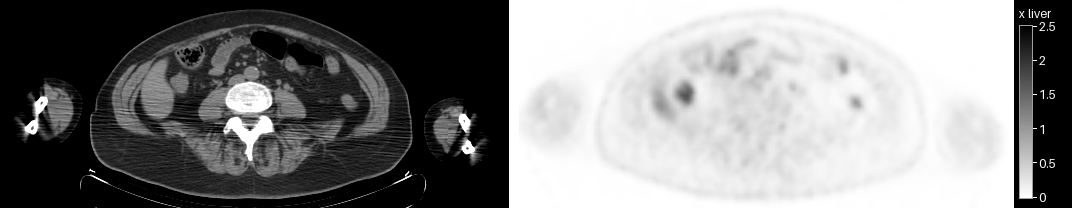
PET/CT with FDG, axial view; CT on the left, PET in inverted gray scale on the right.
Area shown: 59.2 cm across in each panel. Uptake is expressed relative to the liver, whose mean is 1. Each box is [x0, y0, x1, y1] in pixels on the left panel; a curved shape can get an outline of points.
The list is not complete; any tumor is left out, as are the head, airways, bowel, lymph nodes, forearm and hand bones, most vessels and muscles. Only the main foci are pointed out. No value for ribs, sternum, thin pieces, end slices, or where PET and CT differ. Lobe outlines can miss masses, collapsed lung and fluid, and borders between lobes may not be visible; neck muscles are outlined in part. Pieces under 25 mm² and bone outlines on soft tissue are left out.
Abdominal level.
Structures:
Liver: [141, 59, 173, 118]
Aorta: [244, 66, 259, 78]
Inferior vena cava: [229, 74, 243, 83]
Left deep back muscles: [256, 135, 309, 175]; mean uptake 0.3 times the liver's
Right deep back muscles: [191, 134, 244, 173]; mean uptake 0.3 times the liver's
Left psoas: [275, 89, 303, 116]; mean uptake 0.2 times the liver's
Right psoas: [199, 88, 225, 119]; mean uptake 0.3 times the liver's
Vertebrae (parts of two levels): [226, 83, 271, 111] and [261, 116, 272, 130] and [224, 117, 240, 133] and outline 260,121 263,121 270,130 256,137 249,159 246,154 246,143 231,126 238,122 243,129 251,132